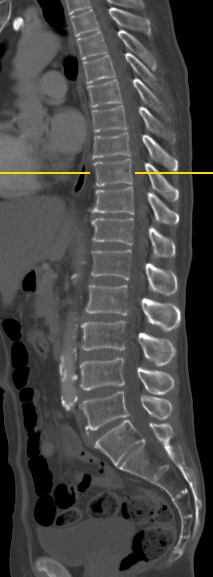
The yellow line on this side view shows where the following axial slice lies.
The slice is at T10.
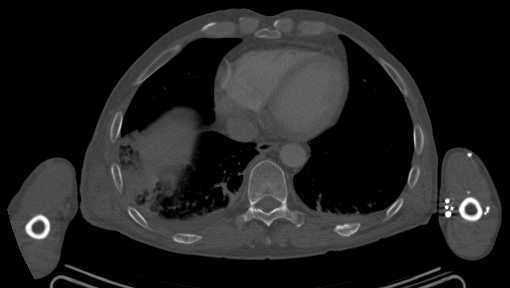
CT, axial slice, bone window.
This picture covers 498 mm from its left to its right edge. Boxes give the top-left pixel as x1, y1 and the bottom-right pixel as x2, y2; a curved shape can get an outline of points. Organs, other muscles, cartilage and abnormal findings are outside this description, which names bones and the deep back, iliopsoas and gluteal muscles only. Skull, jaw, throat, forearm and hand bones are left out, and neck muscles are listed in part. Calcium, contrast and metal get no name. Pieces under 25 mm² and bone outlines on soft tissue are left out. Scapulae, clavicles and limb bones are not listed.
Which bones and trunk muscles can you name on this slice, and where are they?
T10 vertebra: x1=237 y1=160 x2=303 y2=226. Left 6th rib at x1=378 y1=59 x2=407 y2=93. Left 7th rib: x1=414 y1=125 x2=424 y2=153. Left 8th rib: x1=408 y1=165 x2=419 y2=187. Left 9th rib: x1=385 y1=199 x2=402 y2=219. Left 10th rib at x1=335 y1=224 x2=358 y2=235. Right 6th rib at x1=137 y1=55 x2=165 y2=83. Right 7th rib at x1=111 y1=111 x2=122 y2=141. Right 8th rib: x1=111 y1=164 x2=122 y2=192. The right 9th rib is at x1=127 y1=207 x2=150 y2=229. Right 10th rib at x1=172 y1=233 x2=200 y2=243. Left deep back muscles: x1=274 y1=224 x2=328 y2=244. The right deep back muscles are at x1=209 y1=222 x2=263 y2=244.